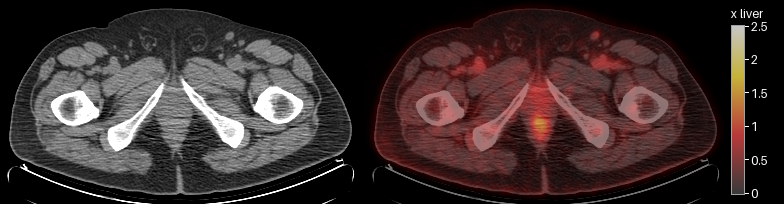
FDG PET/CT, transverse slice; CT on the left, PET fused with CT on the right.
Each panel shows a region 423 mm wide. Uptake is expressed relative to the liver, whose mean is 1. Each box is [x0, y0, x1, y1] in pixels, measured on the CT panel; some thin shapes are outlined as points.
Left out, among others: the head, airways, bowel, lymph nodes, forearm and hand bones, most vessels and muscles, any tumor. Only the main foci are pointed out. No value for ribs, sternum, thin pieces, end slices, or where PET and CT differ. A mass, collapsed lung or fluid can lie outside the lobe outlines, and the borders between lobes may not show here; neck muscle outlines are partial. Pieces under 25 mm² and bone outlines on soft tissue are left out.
Pelvis.
Anatomy and uptake:
- Left gluteus maximus: [206, 126, 311, 172]; about 0.2 x liver
- Right gluteus maximus: [42, 131, 149, 172]; about 0.3 x liver
- Left iliopsoas muscle: [253, 73, 267, 90]
- Right iliopsoas muscle: [84, 82, 96, 94]
- Left ischiopubic ramus and ischium: outline 182,80 218,115 242,125 242,137 235,147 223,141 212,122 192,103 182,88; about 0.4 x liver
- Right ischiopubic ramus and ischium: outline 161,85 163,88 155,104 137,125 130,141 121,149 114,149 108,139 109,129 132,118; about 0.5 x liver
- Left femur: [255, 86, 303, 123]; about 0.3 x liver
- Right femur: [51, 91, 97, 125]; about 0.4 x liver